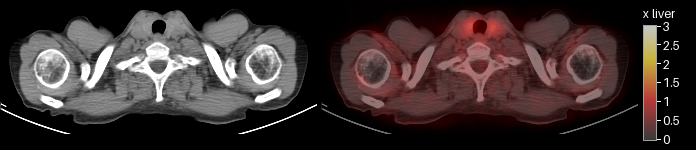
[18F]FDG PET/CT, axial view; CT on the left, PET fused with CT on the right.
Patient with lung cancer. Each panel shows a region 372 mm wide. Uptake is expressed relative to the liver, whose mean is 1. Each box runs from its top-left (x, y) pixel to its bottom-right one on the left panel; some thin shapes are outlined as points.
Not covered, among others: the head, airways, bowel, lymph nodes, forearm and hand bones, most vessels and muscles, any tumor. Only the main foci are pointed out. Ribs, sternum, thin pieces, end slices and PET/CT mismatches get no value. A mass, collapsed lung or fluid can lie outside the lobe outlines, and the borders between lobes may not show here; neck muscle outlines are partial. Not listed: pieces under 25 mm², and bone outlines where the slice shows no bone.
Level of the thoracic inlet.
| Structure | Location | Uptake |
|---|---|---|
| left thyroid lobe | (166, 20) to (174, 36) | - |
| right thyroid lobe | (142, 19) to (153, 34) | - |
| left deep back muscles | (164, 76) to (186, 98) | mean uptake 0.4 times the liver's |
| right deep back muscles | (130, 76) to (153, 97) | mean uptake 0.3 times the liver's |
| left clavicle | outline (206, 47) (211, 48) (217, 55) (228, 78) (233, 81) (231, 85) (226, 84) (217, 74) | - |
| right clavicle | outline (107, 48) (111, 48) (111, 51) (99, 77) (91, 87) (85, 88) (83, 84) (93, 74) (99, 57) | - |
| left humerus | (246, 45) to (280, 83) | mean uptake 0.1 times the liver's |
| right humerus | (34, 49) to (69, 88) | mean uptake 0.2 times the liver's |
| left scapula | (256, 88) to (279, 102) and (225, 61) to (238, 81) | - |
| right scapula | (41, 95) to (61, 107) and (80, 66) to (90, 83) | - |
| vertebrae (parts of two levels) | (146, 42) to (168, 58) and outline (147, 57) (153, 58) (147, 63) (156, 74) (162, 73) (167, 67) (168, 62) (162, 58) (164, 57) (182, 61) (187, 66) (177, 68) (167, 76) (161, 87) (161, 100) (156, 99) (156, 85) (150, 76) (144, 72) (130, 71) (128, 68) (141, 63) | - |
| right rib | (112, 52) to (145, 68) | - |
| left rib | (174, 55) to (199, 64) | - |